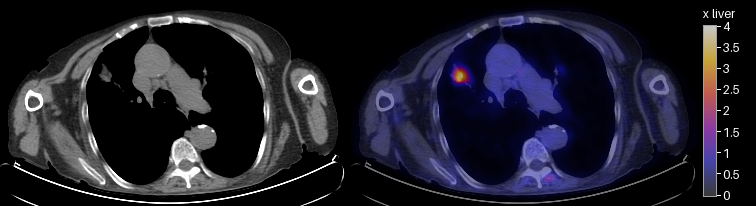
[18F]FDG PET/CT, axial view; CT on the left, PET fused with CT on the right.
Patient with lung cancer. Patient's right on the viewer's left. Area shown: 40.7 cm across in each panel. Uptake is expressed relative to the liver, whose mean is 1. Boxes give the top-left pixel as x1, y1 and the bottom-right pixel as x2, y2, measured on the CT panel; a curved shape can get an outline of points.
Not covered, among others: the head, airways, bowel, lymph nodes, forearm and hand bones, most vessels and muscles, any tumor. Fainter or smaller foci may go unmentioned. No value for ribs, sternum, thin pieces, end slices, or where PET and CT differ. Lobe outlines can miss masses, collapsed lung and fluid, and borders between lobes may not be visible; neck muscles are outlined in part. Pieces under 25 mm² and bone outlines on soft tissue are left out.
Thoracic level.
Left lower lobe x1=189 y1=89 x2=263 y2=175: mean uptake 0.1 times the liver's. Right lower lobe x1=109 y1=104 x2=187 y2=183: mean uptake 0.2 times the liver's. Left upper lobe x1=154 y1=24 x2=259 y2=105: mean uptake 0.1 times the liver's. Right upper lobe x1=87 y1=28 x2=165 y2=162: mean uptake 0.2 times the liver's. Aorta, x1=136 y1=44 x2=169 y2=74 and x1=187 y1=125 x2=217 y2=149, mean uptake 0.7 times the liver's. Pulmonary artery x1=168 y1=67 x2=208 y2=111: mean uptake 0.7 times the liver's. The left deep back muscles are at x1=192 y1=175 x2=216 y2=188, mean uptake 0.9 times the liver's. The right deep back muscles are at x1=163 y1=177 x2=184 y2=189. Left humerus, x1=299 y1=75 x2=317 y2=93, mean uptake 0.4 times the liver's. Right humerus x1=25 y1=90 x2=42 y2=111: mean uptake 0.4 times the liver's. Right scapula at x1=80 y1=159 x2=104 y2=183. The sternum is at x1=148 y1=16 x2=172 y2=25. Vertebra x1=172 y1=139 x2=197 y2=164 and x1=169 y1=168 x2=199 y2=181: mean uptake 0.8 times the liver's. The right ribs are at x1=82 y1=69 x2=90 y2=88 and x1=82 y1=103 x2=87 y2=121 and x1=89 y1=134 x2=97 y2=153 and x1=105 y1=165 x2=130 y2=188. The left ribs are at x1=233 y1=35 x2=253 y2=53 and x1=256 y1=70 x2=264 y2=88 and x1=264 y1=103 x2=268 y2=121 and x1=254 y1=136 x2=265 y2=166 and x1=199 y1=160 x2=213 y2=176.
A focus of increased uptake lies in the right lung field, in or next to the right upper lobe, at x1=102 y1=67 x2=118 y2=83; peak uptake 3.6 times the liver's mean.